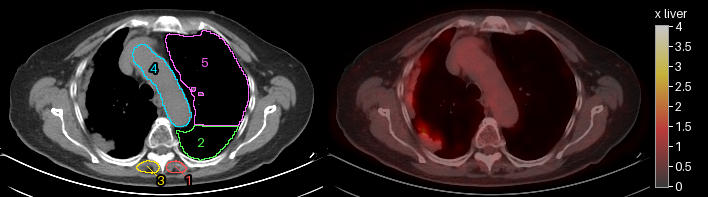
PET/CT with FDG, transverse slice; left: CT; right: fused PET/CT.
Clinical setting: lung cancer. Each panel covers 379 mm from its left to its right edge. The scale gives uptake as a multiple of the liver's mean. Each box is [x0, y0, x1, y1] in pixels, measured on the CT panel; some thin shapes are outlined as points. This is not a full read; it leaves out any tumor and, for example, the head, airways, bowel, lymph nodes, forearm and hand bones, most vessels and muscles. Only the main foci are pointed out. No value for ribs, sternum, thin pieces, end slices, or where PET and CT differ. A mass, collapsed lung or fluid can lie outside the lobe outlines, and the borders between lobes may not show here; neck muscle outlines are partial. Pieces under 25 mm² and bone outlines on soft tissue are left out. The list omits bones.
The slice passes through the chest.
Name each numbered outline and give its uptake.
1: left deep back muscles
2: left lower lobe, mean uptake 0.2 times the liver's
3: right deep back muscles
4: aorta, mean uptake 0.7 times the liver's
5: left upper lobe, mean uptake 0.2 times the liver's
There is a focus of increased uptake in the chest, right of the midline (peak uptake 1.9 times the liver's mean), at [92, 125, 101, 137].